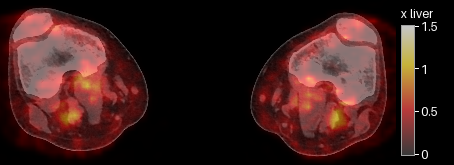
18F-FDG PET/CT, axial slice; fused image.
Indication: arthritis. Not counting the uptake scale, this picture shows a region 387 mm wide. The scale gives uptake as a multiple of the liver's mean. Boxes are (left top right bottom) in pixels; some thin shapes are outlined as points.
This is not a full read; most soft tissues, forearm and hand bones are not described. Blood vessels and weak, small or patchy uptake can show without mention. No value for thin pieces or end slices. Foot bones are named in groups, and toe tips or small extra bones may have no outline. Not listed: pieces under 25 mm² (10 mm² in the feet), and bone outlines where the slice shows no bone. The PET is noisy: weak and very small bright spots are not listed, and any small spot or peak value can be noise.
Level of the knees.
On this slice:
- Left femur: (290 33 376 104); mean uptake 0.2 times the liver's
- Right femur: (17 24 105 98); mean uptake 0.2 times the liver's
- Left patella: (338 18 376 41); mean uptake 0.3 times the liver's
- Right patella: (13 12 51 40); mean uptake 0.3 times the liver's